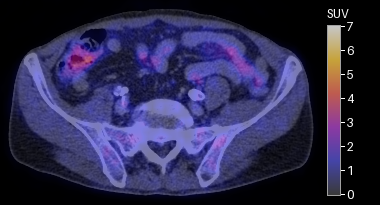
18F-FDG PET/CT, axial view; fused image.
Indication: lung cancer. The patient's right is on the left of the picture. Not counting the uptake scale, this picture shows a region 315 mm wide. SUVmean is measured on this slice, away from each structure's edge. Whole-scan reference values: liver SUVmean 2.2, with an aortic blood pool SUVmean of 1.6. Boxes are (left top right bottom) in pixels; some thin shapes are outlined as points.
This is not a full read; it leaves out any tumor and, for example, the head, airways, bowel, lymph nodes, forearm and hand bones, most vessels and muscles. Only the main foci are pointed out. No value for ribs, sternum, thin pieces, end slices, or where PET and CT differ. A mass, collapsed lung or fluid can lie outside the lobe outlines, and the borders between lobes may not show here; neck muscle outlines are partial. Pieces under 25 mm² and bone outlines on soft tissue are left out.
Pelvic level.
[{"structure": "left iliac artery", "location": "(189 90 204 100)"}, {"structure": "right iliac artery", "location": "(114 87 127 95)"}, {"structure": "left iliac vein", "location": "(189 102 204 115)"}, {"structure": "right iliac vein", "location": "(114 101 125 114)"}, {"structure": "left deep back muscles", "location": "(168 159 193 187)", "uptake": "SUVmean 0.7"}, {"structure": "right deep back muscles", "location": "(128 164 158 187)", "uptake": "SUVmean 0.7"}, {"structure": "left gluteus maximus", "location": "(223 159 255 177)"}, {"structure": "right gluteus maximus", "location": "(51 150 102 181)", "uptake": "SUVmean 0.6"}, {"structure": "left gluteus medius", "location": "outline 297,84 304,87 304,98 289,129 236,163 226,164 226,152 233,142 243,131 276,110", "uptake": "SUVmean 0.8"}, {"structure": "right gluteus medius", "location": "outline 22,85 30,88 54,118 92,145 96,160 69,151 29,126 19,100", "uptake": "SUVmean 0.8"}, {"structure": "left iliacus", "location": "outline 277,81 275,94 264,107 228,123 219,120 226,107 245,99 264,98", "uptake": "SUVmean 0.8"}, {"structure": "left psoas", "location": "(205 78 228 107)", "uptake": "SUVmean 0.9"}, {"structure": "right iliopsoas", "location": "(49 84 112 120)", "uptake": "SUVmean 1.0"}, {"structure": "left ilium", "location": "outline 289,55 294,55 300,63 300,71 291,89 266,114 232,136 220,158 219,174 209,185 201,186 197,172 217,139 220,127 243,123 272,102 280,88", "uptake": "SUVmean 1.4"}, {"structure": "right ilium", "location": "outline 31,52 36,54 54,102 78,120 99,123 100,132 119,156 125,170 123,186 112,185 88,138 41,97 25,65 25,57", "uptake": "SUVmean 1.3"}, {"structure": "sacrum", "location": "(101 121 217 172)", "uptake": "SUVmean 1.4"}, {"structure": "vertebra", "location": "(144 100 192 125)"}]